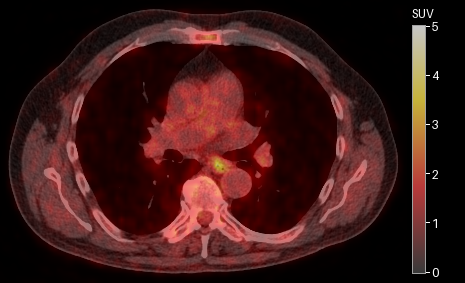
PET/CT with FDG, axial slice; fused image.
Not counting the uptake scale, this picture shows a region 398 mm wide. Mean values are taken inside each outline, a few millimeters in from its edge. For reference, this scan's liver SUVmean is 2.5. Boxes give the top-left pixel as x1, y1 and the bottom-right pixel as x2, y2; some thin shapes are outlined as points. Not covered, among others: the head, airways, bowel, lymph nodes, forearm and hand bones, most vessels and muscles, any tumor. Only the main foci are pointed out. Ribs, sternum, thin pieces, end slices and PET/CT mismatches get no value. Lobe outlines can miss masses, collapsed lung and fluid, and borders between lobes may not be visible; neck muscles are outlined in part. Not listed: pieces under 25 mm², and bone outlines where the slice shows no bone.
Thoracic level.
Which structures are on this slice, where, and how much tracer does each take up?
[{"structure": "left lower lobe", "location": "x1=232 y1=158 x2=331 y2=233", "uptake": "SUVmean 0.6, well below the liver"}, {"structure": "right lower lobe", "location": "x1=79 y1=153 x2=199 y2=234", "uptake": "SUVmean 0.6, well below the liver"}, {"structure": "right middle lobe", "location": "x1=76 y1=107 x2=154 y2=156", "uptake": "SUVmean 0.4, well below the liver"}, {"structure": "left upper lobe", "location": "x1=210 y1=46 x2=336 y2=162", "uptake": "SUVmean 0.4, well below the liver"}, {"structure": "right upper lobe", "location": "x1=79 y1=43 x2=202 y2=120 and x1=78 y1=147 x2=92 y2=156", "uptake": "SUVmean 0.4, well below the liver"}, {"structure": "aorta", "location": "x1=170 y1=81 x2=203 y2=116 and x1=221 y1=167 x2=251 y2=199", "uptake": "SUVmean 1.4, below the liver"}, {"structure": "pulmonary artery", "location": "outline 226,72 239,81 242,92 239,108 231,122 216,129 202,142 156,152 152,146 156,137 174,132 203,116 209,105 209,81 and x1=260 y1=147 x2=272 y2=166", "uptake": "SUVmean 1.5, below the liver"}, {"structure": "left deep back muscles", "location": "x1=210 y1=234 x2=245 y2=256", "uptake": "SUVmean 0.7"}, {"structure": "right deep back muscles", "location": "x1=161 y1=235 x2=200 y2=256", "uptake": "SUVmean 1.0"}, {"structure": "left scapula", "location": "outline 363,161 366,162 365,171 358,180 348,187 343,203 321,220 327,210 340,202 344,185"}, {"structure": "right scapula", "location": "outline 46,168 54,169 59,175 63,197 72,211 90,225 90,230 83,226 66,208 60,197 57,184 45,175"}, {"structure": "sternum", "location": "x1=189 y1=28 x2=223 y2=43"}, {"structure": "vertebrae (parts of two levels)", "location": "x1=184 y1=177 x2=223 y2=205 and outline 192,209 199,209 195,214 195,220 199,226 193,228 179,240 170,242 170,235 189,222 and outline 213,210 219,214 223,223 239,235 239,240 230,239 217,226 214,228 210,226 215,217 and x1=201 y1=234 x2=209 y2=257"}, {"structure": "right ribs", "location": "x1=109 y1=40 x2=143 y2=63 and x1=72 y1=95 x2=83 y2=123 and x1=67 y1=143 x2=77 y2=162 and x1=76 y1=173 x2=89 y2=196 and outline 182,202 188,210 187,218 167,237 162,237 161,230 165,229 180,214 and outline 93,210 100,212 113,226 120,230 120,234 126,240 132,242 115,239 107,233 96,219"}, {"structure": "left ribs", "location": "x1=272 y1=43 x2=306 y2=68 and x1=332 y1=95 x2=342 y2=119 and x1=337 y1=137 x2=343 y2=159 and x1=320 y1=180 x2=332 y2=205 and outline 224,206 238,222 259,234 280,234 303,226 296,236 285,242 247,239 223,218"}]